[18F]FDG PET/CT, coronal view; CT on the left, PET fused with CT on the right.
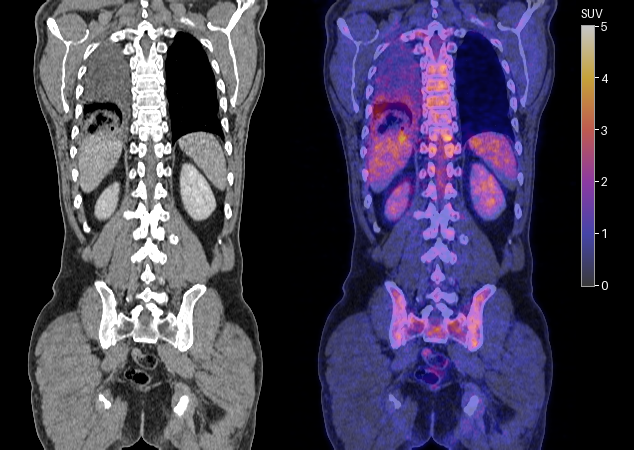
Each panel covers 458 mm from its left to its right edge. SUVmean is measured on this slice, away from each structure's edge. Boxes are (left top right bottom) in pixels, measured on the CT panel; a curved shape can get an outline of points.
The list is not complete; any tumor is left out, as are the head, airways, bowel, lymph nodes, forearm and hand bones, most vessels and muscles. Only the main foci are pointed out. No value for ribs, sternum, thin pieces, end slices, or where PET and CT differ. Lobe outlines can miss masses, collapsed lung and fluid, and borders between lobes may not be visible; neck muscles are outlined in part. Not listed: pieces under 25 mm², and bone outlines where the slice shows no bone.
The plane lies in the back part of the trunk.
Anatomy and uptake:
- Left kidney: (180 163 215 218); SUVmean 2.0
- Right kidney: (95 182 118 218)
- Liver: (78 137 121 192); SUVmean 2.2
- Left lower lobe: (166 34 222 141); SUVmean 0.6
- Right lower lobe: outline 92,103 113,103 116,105 121,114 120,123 120,118 115,111 107,110 106,108 86,111 84,115 84,105 91,105 and (88 114 105 132)
- Left upper lobe: (180 32 201 50)
- Spleen: (178 133 226 188); SUVmean 2.1
- Left deep back muscles: (156 244 183 290) and (148 2 166 25); SUVmean 0.7
- Right deep back muscles: (107 231 141 297) and (120 6 140 27); SUVmean 0.7
- Left gluteus maximus: (199 324 251 449) and (167 424 179 434); SUVmean 0.7
- Right gluteus maximus: (39 311 123 449); SUVmean 0.5
- Left gluteus medius: (194 291 223 344); SUVmean 0.7
- Right gluteus medius: (79 285 102 331); SUVmean 0.7
- Left ilium: (176 283 205 350); SUVmean 2.3
- Left ischium: (174 396 188 415); SUVmean 0.9
- Right ilium: (95 281 116 348); SUVmean 2.0
- Right ischium: (98 394 110 408)
- Sacrum: (111 304 177 346); SUVmean 2.0
- Left scapula: outline 236,0 253,1 251,5 240,13 239,18 229,32 237,73 237,89 234,106 232,106 230,99 235,93 236,77 229,50 229,41 223,31 219,29 213,31 208,27 208,24 219,28 227,26 238,6; SUVmean 0.8
- Right scapula: outline 48,19 53,19 62,39 75,43 69,43 63,66 62,93 67,105 66,111 64,110 61,96 62,64 66,47 62,40 51,33 47,23 and (77 30 88 44); SUVmean 1.3
- Vertebrae (parts of 17 levels): (141 2 146 6) and (142 9 146 18) and (138 21 151 31) and (123 28 142 40) and (147 28 163 38) and (133 41 144 61) and (148 43 157 61) and (134 62 158 78) and (134 79 158 93) and (135 94 161 108) and (136 111 161 125) and (138 127 162 141) and (138 144 144 156) and (154 144 163 156) and (137 163 143 175) and (156 163 163 175) and (131 180 144 198) and (154 182 165 198) and (124 202 168 237) and (133 227 138 239) and (157 227 163 239) and (169 234 177 243) and (136 238 158 261) and (159 253 165 263) and (131 255 134 261) and (141 264 153 282) and (138 287 165 303); SUVmean 2.3
- Right ribs: (111 32 122 40) and (84 43 96 59) and (123 43 132 53) and (130 58 135 70) and (78 67 85 78) and (131 73 135 83) and (76 86 81 98) and (76 105 81 117) and (133 107 136 117) and (131 122 137 132) and (71 126 77 138) and (130 142 136 153) and (70 146 75 158) and (72 169 77 179) and (130 169 135 179) and (74 195 80 207) and (84 221 88 231)
- Left ribs: (181 19 193 25) and (164 30 175 36) and (200 39 212 51) and (156 41 165 53) and (156 58 162 68) and (211 60 218 72) and (159 75 163 83) and (217 81 224 93) and (161 92 163 98) and (220 97 226 111) and (161 107 165 115) and (221 118 226 130) and (162 122 166 132) and (225 142 230 155) and (164 142 169 153) and (164 167 169 175) and (227 172 232 185) and (225 204 230 216)